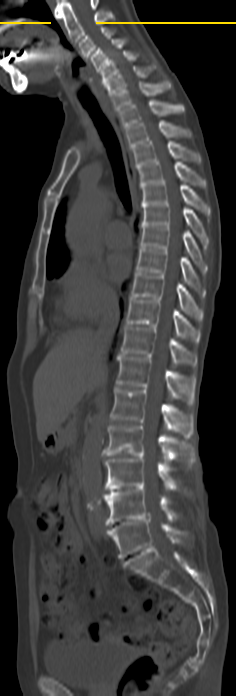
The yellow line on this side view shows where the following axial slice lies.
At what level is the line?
The line runs through the body of C2.
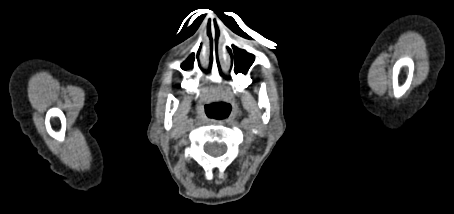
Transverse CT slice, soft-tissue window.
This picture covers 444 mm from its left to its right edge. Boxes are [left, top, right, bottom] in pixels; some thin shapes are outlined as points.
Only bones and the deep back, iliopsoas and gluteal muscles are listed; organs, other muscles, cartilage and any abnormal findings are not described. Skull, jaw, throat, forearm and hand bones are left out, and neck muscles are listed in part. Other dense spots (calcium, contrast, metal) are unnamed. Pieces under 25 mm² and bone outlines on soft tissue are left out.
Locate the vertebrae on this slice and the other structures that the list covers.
[{"structure": "part of C1", "location": "[234, 128, 241, 134]"}, {"structure": "C2", "location": "[187, 126, 241, 179]"}, {"structure": "left humerus", "location": "[393, 54, 413, 96]"}, {"structure": "right humerus", "location": "[45, 107, 65, 140]"}]